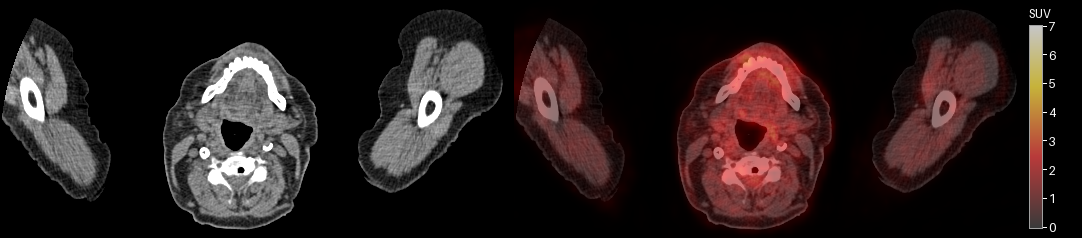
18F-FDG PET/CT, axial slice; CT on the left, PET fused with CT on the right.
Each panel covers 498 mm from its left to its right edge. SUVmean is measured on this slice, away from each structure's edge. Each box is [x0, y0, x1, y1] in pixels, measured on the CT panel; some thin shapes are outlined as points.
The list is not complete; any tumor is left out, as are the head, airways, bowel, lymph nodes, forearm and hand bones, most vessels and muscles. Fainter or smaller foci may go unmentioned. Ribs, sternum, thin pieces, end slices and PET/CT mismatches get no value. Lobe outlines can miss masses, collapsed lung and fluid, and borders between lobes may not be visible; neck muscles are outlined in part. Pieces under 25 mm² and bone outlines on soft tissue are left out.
Level of the middle cervical spine.
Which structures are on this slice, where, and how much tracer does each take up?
[{"structure": "left humerus", "location": "[418, 90, 441, 127]", "uptake": "mean SUV 0.9"}, {"structure": "right humerus", "location": "[20, 77, 44, 122]", "uptake": "mean SUV 0.9"}, {"structure": "cervical vertebrae (parts of two levels)", "location": "[220, 157, 265, 174] and [211, 158, 219, 168] and [254, 167, 263, 177] and [254, 170, 265, 180] and [209, 170, 222, 179] and [209, 175, 230, 188]", "uptake": "mean SUV 2.0"}]